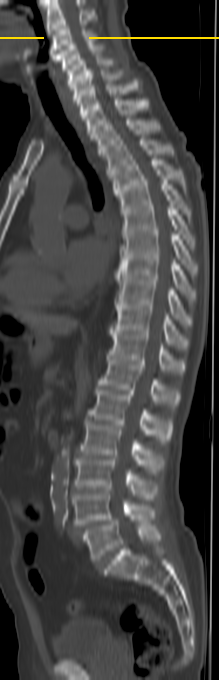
The yellow line on this side view shows where the following axial slice lies.
The line runs through the body of C3.
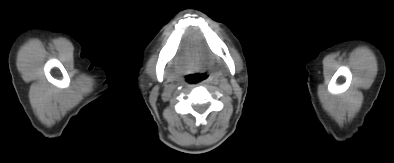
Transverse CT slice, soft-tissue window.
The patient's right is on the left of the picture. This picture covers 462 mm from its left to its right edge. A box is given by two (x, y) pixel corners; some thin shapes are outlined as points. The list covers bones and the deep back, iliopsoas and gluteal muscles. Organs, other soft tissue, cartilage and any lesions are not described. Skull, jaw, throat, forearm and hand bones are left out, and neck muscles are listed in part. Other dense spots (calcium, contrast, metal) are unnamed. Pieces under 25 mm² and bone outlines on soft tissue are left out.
C3 vertebra at (175, 87)-(222, 124). The left humerus is at (328, 67)-(351, 93). Right humerus at (45, 59)-(68, 87).